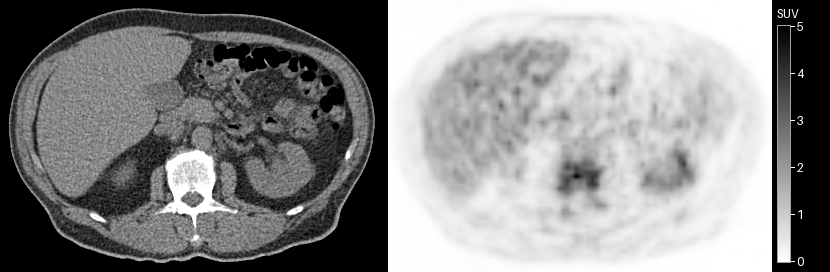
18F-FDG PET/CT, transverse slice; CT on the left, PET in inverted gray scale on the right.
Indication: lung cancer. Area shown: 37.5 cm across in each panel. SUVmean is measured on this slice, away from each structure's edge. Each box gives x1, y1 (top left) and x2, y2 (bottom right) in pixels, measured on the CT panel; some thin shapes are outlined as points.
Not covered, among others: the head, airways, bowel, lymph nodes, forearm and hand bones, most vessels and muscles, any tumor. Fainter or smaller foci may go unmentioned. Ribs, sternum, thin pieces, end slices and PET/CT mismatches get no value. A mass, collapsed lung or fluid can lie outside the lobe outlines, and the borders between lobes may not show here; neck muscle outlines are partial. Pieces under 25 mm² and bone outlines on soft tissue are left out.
Abdomen.
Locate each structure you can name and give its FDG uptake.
Anatomy and uptake:
- Gallbladder: x1=147 y1=80 x2=181 y2=109; mean SUV 0.9, below the liver
- Left kidney: x1=245 y1=142 x2=313 y2=196; mean SUV 2.1, above the liver
- Right kidney: x1=111 y1=160 x2=135 y2=186
- Liver: x1=36 y1=26 x2=190 y2=196; mean SUV 1.6
- Pancreas: x1=176 y1=97 x2=213 y2=121; mean SUV 1.1, below the liver
- Aorta: x1=191 y1=125 x2=212 y2=147; mean SUV 1.3, below the liver
- IVC: x1=159 y1=120 x2=183 y2=136
- Left paraspinal muscles: x1=200 y1=211 x2=278 y2=249; mean SUV 0.6
- Right paraspinal muscles: x1=114 y1=216 x2=190 y2=250; mean SUV 0.6
- Left psoas muscle: x1=222 y1=163 x2=233 y2=196
- Right psoas muscle: x1=151 y1=170 x2=163 y2=198; mean SUV 0.8
- Vertebra: x1=162 y1=151 x2=233 y2=226; mean SUV 3.0
- Right rib: x1=90 y1=213 x2=104 y2=221
- Left rib: x1=288 y1=207 x2=303 y2=213